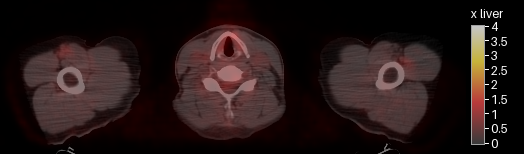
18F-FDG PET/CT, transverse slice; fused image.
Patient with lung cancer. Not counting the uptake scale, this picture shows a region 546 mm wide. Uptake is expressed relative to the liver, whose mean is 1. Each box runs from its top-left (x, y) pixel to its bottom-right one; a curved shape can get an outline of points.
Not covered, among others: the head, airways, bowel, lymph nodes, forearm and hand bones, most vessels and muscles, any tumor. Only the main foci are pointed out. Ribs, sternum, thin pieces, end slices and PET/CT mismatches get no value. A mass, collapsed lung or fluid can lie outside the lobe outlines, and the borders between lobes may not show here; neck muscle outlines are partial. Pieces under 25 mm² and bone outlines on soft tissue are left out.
Lower neck.
Anatomy and uptake:
- Left deep back muscles (part): (238, 99) to (252, 116)
- Right deep back muscles (part): (200, 99) to (219, 117); mean uptake 0.3 times the liver's
- Left humerus: (376, 62) to (404, 89); mean uptake 0.3 times the liver's
- Right humerus: (57, 67) to (83, 93); mean uptake 0.3 times the liver's
- Cervical vertebrae (parts of two levels): (217, 66) to (241, 80) and outline (204, 78) (214, 80) (219, 88) (228, 95) (233, 94) (247, 81) (254, 79) (255, 82) (251, 88) (242, 88) (231, 97) (226, 97) (214, 86) (206, 86) (203, 82) and (206, 87) to (217, 90) and (227, 98) to (230, 106)